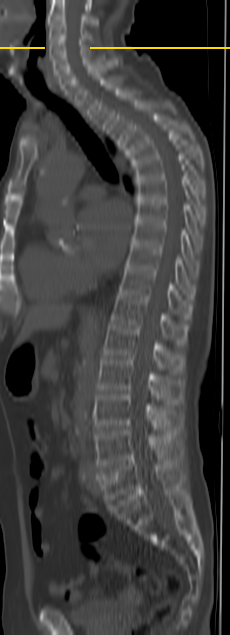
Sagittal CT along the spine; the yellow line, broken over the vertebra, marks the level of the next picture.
Level: C4.
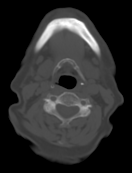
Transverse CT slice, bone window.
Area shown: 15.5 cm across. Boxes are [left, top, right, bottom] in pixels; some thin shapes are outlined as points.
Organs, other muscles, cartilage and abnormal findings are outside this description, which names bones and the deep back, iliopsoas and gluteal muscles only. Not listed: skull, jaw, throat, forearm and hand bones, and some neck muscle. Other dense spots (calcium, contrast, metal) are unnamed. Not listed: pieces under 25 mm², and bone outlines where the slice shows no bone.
C4 vertebra at [42, 92, 91, 126].